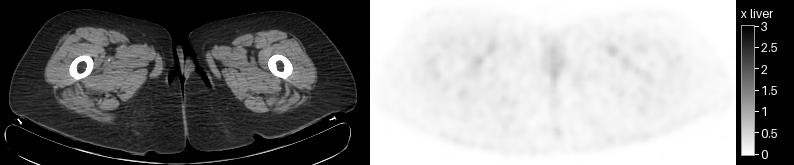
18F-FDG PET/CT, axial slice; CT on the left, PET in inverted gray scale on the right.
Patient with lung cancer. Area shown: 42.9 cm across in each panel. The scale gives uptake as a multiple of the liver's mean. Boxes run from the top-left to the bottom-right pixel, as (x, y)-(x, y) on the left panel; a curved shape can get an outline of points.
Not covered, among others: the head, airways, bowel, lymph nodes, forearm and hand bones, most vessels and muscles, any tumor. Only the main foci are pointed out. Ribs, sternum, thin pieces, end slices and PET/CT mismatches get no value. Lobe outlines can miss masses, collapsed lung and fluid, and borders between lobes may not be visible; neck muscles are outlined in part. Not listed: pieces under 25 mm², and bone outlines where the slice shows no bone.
Upper thighs.
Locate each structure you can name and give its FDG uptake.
The left gluteus maximus is at (282, 97)-(293, 106). The right gluteus maximus is at (62, 91)-(104, 117), mean uptake 0.2 times the liver's. Left femur (268, 54)-(292, 78): mean uptake 0.2 times the liver's. Right femur, (69, 55)-(93, 79), mean uptake 0.2 times the liver's.